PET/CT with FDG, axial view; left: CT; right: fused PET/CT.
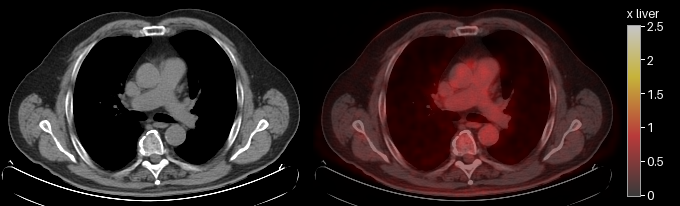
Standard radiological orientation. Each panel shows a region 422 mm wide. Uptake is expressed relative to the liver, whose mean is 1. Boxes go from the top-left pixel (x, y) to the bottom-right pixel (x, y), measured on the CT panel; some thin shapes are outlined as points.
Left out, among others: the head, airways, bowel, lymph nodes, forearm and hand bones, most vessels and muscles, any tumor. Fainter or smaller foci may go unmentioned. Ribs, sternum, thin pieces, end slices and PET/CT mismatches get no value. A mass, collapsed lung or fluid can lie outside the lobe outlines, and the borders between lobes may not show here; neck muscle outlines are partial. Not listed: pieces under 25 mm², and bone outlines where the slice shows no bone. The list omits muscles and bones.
Chest.
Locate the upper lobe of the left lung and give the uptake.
At (170, 30) to (236, 146); about 0.2 x liver.
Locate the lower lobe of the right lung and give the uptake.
At (82, 121) to (142, 170); about 0.3 x liver.
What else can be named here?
Upper lobe of the right lung: (73, 37) to (150, 141); about 0.2 x liver
Lower lobe of the left lung: (175, 130) to (221, 163); about 0.3 x liver
Aorta: (136, 63) to (159, 86) and (165, 123) to (185, 146); about 0.7 x liver
Pulmonary artery: (131, 60) to (193, 125); about 0.7 x liver